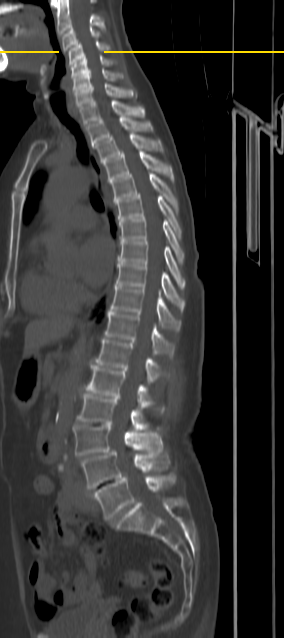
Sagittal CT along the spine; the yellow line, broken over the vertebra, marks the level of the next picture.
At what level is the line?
The line crosses the C4 vertebral body.
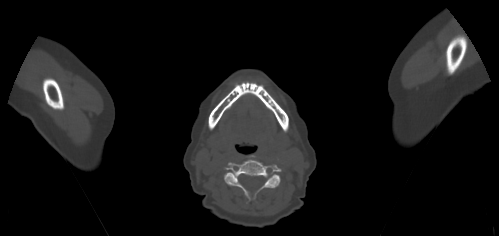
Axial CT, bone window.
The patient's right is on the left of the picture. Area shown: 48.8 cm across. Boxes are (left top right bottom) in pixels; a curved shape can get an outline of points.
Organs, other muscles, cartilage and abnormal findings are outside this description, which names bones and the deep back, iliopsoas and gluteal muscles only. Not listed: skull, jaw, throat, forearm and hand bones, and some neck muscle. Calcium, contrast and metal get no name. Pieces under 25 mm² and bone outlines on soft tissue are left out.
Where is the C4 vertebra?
Outline 246,161 256,161 265,166 274,164 280,170 273,172 269,166 265,169 266,177 246,173 236,177 248,192 257,191 254,201 248,201 239,186 225,181 225,175 231,171 226,168 229,163 and (260 175 279 189).
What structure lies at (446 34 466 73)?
Left humerus.
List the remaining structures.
Right humerus: (42 77 63 109)